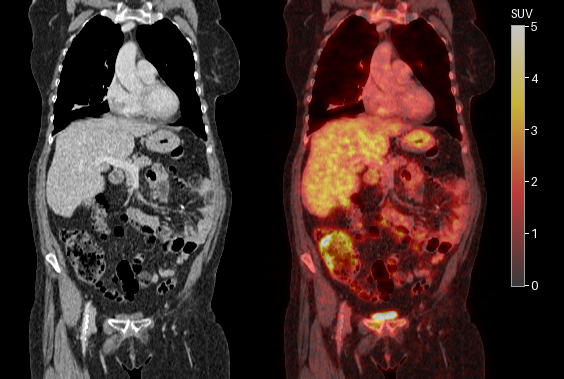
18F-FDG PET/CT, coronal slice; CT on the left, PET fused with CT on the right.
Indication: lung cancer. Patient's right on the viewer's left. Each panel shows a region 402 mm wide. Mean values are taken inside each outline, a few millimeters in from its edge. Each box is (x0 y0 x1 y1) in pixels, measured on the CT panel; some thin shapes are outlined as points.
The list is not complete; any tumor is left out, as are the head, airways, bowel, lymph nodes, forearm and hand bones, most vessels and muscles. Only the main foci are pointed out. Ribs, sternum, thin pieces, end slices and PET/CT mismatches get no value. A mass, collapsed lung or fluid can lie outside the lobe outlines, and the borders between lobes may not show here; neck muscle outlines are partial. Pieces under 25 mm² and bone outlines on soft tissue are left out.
The plane lies in the front part of the trunk.
Bladder, (116 313 142 318), peak above the display maximum of SUV 5. The liver is at (46 116 156 217), mean SUV 2.8. Lower lobe of the left lung, (174 116 205 138), mean SUV 0.2. The lower lobe of the right lung is at outline 98,105 107,107 107,112 71,119 64,127 53,132 65,117 65,114 83,107 97,107. The middle lobe of the right lung is at (61 75 111 112), mean SUV 0.6. Upper lobe of the left lung (136 21 201 117): mean SUV 0.4. Upper lobe of the right lung, (61 17 121 76), mean SUV 0.5. Pancreas, (132 156 151 170) and (124 169 135 185), mean SUV 1.8. The stomach with its contents is at (145 128 179 153), mean SUV 2.5. Heart muscle, (138 83 180 119), mean SUV 1.4. The right atrium is at (104 77 128 113), mean SUV 1.7. Left ventricle (150 88 174 115): mean SUV 1.8. Right ventricle (126 92 145 115): mean SUV 1.8. Aorta, (115 43 140 91), mean SUV 1.7. Right external iliac or femoral artery: (82 302 89 333). Right femoral vein at (88 308 95 327). Portal or splenic vein, (94 156 137 172), mean SUV 2.1. Pulmonary trunk, (136 60 156 83), mean SUV 1.8. Right iliopsoas muscle (60 274 81 325): mean SUV 0.9. Left pubic bone near the pubic tubercle (131 319 149 331): mean SUV 2.1. Right pubis (108 319 128 331): mean SUV 2.7. Right iliac bone, (46 253 59 271), mean SUV 1.9. Left clavicle: (147 4 150 8). Right clavicle at (117 4 120 10). The sternum is at (116 9 150 22). The right ribs are at (101 11 105 16) and (83 21 87 25) and (70 36 74 40) and (63 49 66 55) and (59 66 62 70) and (55 79 59 85) and (52 96 56 102) and (51 116 53 121) and (49 135 51 143). Left ribs: (172 23 178 27) and (185 38 190 44) and (193 53 196 61) and (194 71 196 78) and (196 88 199 95) and (200 105 204 113) and (204 126 207 132) and (207 146 211 151).
There is also increased uptake at (66 236 75 247) and (71 257 75 265) (highest among them: peak above the display maximum of SUV 5), outside the named organs.